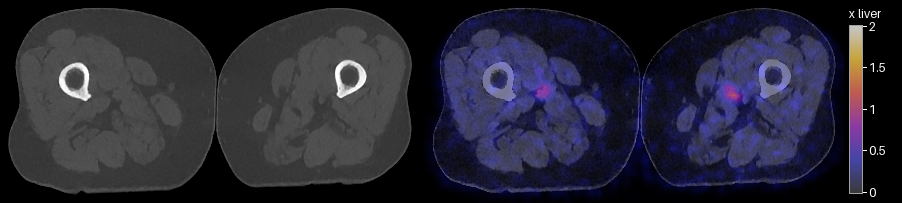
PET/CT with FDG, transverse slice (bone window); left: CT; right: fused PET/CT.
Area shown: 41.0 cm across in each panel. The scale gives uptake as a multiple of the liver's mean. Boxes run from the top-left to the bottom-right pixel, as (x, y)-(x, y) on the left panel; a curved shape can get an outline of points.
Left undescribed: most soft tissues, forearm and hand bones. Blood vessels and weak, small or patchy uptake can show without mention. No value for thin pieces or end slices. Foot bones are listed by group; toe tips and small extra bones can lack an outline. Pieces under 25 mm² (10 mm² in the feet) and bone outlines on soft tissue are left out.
The slice passes through the thighs.
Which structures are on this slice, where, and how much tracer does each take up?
| Structure | Location | Uptake |
|---|---|---|
| left femur | (335, 58)-(366, 97) | mean uptake 0.2 times the liver's |
| right femur | (58, 61)-(90, 100) | mean uptake 0.2 times the liver's |